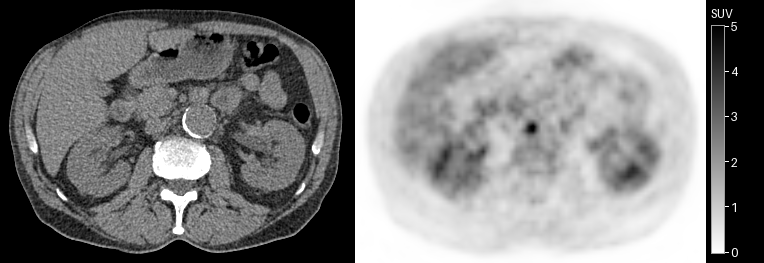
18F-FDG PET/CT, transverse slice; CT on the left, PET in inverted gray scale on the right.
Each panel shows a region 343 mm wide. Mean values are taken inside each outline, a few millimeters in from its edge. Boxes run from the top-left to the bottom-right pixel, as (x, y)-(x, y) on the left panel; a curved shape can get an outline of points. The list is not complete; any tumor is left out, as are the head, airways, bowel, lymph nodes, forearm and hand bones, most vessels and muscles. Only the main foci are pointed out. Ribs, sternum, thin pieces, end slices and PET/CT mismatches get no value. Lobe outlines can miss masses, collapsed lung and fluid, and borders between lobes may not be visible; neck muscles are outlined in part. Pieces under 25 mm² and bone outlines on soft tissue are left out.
Abdominal level.
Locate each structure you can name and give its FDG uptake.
The gallbladder is at (95, 80)-(111, 95). Left kidney (241, 120)-(305, 188): SUVmean about 2.7. Right kidney, (67, 128)-(129, 196), SUVmean about 2.7. Liver outline (130, 26) (147, 32) (188, 29) (192, 36) (174, 47) (161, 50) (155, 50) (147, 42) (145, 55) (137, 64) (115, 78) (95, 79) (95, 90) (106, 103) (106, 119) (69, 146) (58, 170) (52, 175) (42, 161) (36, 136) (36, 112) (45, 71) (65, 46) (96, 32): SUVmean about 1.9. Pancreas (135, 86)-(172, 118): SUVmean about 2.1. The stomach is at (132, 34)-(232, 84), SUVmean about 1.4. Aorta (182, 106)-(215, 135): SUVmean about 1.7. The inferior vena cava is at (146, 119)-(166, 133), SUVmean about 1.5. Left deep back muscles (187, 200)-(258, 239): SUVmean about 0.8. The right deep back muscles are at (99, 200)-(171, 241), SUVmean about 0.7. Left psoas (212, 151)-(228, 188): SUVmean about 1.1. The right psoas is at (130, 151)-(151, 187), SUVmean about 1.1. The vertebra is at (153, 145)-(209, 179) and outline (164, 191) (172, 192) (179, 197) (185, 196) (187, 192) (195, 192) (195, 199) (190, 199) (181, 211) (181, 233) (173, 232) (176, 225) (176, 209) (172, 201) (162, 198) (161, 194). Right ribs: (30, 142)-(37, 151) and (56, 189)-(66, 199). Left ribs: (312, 145)-(320, 153) and (296, 183)-(303, 193).
Increased uptake in or close to the left kidney lies at (273, 168)-(279, 176); peak SUV 4.1 in this picture.
Further areas of uptake in the abdomen or pelvis: (173, 124)-(180, 132); peak over SUV 5, where the scale ends.